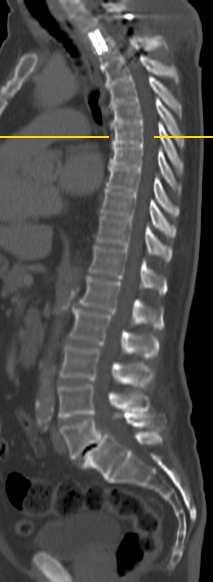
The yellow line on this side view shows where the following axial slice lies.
The line runs through the body of T7.
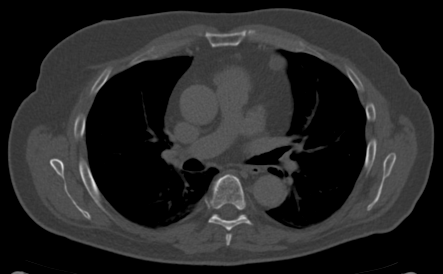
Axial CT, bone window.
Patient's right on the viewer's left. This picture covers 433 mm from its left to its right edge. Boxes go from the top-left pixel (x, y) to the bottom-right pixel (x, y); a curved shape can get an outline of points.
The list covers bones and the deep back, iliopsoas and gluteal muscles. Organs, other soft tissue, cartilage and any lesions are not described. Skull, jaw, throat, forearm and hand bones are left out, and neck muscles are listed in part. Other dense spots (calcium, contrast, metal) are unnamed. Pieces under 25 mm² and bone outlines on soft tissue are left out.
Part of T6: (226, 234) to (230, 243). T7: (211, 175) to (245, 210) and (208, 215) to (251, 230). The sternum is at (206, 31) to (245, 46). Left scapula: outline (390, 153) (395, 155) (394, 163) (383, 181) (378, 199) (368, 209) (368, 205) (377, 194) (382, 179) (383, 162). Right scapula: outline (53, 158) (63, 163) (67, 191) (74, 201) (89, 214) (89, 218) (83, 215) (66, 193) (63, 179) (50, 164) (50, 160). The left paraspinal muscles are at (234, 227) to (273, 246). The right paraspinal muscles are at (183, 226) to (223, 243). Right ribs at (131, 55) to (147, 65) and (91, 70) to (110, 94) and (74, 115) to (83, 140) and outline (80, 161) (83, 161) (90, 170) (99, 192) (100, 205) (108, 214) (101, 210) (87, 191) (80, 173). Left ribs: (314, 52) to (324, 59) and (348, 69) to (364, 89) and (366, 104) to (374, 120) and (365, 140) to (374, 176).